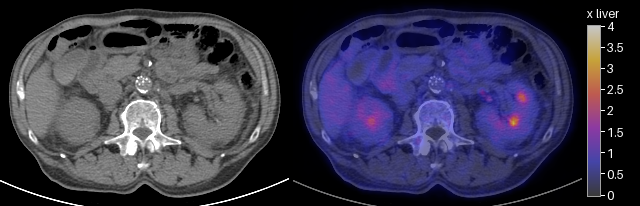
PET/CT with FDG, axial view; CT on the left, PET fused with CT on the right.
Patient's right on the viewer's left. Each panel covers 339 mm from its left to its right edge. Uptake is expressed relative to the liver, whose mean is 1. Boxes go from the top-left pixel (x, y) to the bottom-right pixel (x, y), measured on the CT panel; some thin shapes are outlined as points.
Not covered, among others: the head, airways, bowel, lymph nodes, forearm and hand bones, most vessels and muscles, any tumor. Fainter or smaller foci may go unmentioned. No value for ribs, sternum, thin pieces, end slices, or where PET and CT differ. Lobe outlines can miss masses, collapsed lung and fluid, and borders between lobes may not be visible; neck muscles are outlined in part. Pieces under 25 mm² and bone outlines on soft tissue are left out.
Abdomen.
[{"structure": "gallbladder", "location": "(57, 56) to (69, 70)"}, {"structure": "left kidney", "location": "(185, 81) to (243, 141)", "uptake": "mean uptake 1.2 times the liver's"}, {"structure": "right kidney", "location": "(55, 97) to (99, 143)", "uptake": "mean uptake 1.2 times the liver's"}, {"structure": "liver", "location": "(25, 63) to (58, 135)", "uptake": "here 1.0 times the whole liver's mean"}, {"structure": "pancreas", "location": "(101, 54) to (134, 79)", "uptake": "mean uptake 0.7 times the liver's"}, {"structure": "stomach", "location": "(101, 30) to (146, 52)", "uptake": "mean uptake 0.4 times the liver's"}, {"structure": "aorta", "location": "(135, 76) to (150, 89)"}, {"structure": "inferior vena cava", "location": "(100, 81) to (122, 103)", "uptake": "mean uptake 0.8 times the liver's"}, {"structure": "left deep back muscles", "location": "(151, 146) to (210, 183)", "uptake": "mean uptake 0.4 times the liver's"}, {"structure": "right deep back muscles", "location": "(75, 150) to (136, 183)", "uptake": "mean uptake 0.4 times the liver's"}, {"structure": "left psoas", "location": "(165, 107) to (176, 133)"}, {"structure": "right psoas", "location": "(109, 115) to (118, 133)"}, {"structure": "vertebrae (parts of two levels)", "location": "outline (137, 100) (155, 104) (160, 117) (160, 132) (179, 141) (178, 144) (166, 144) (156, 148) (151, 139) (146, 139) (153, 132) (146, 126) (138, 126) (131, 131) (141, 142) (134, 139) (125, 154) (120, 153) (116, 143) (105, 143) (124, 132) (122, 114) (130, 103) and (129, 142) to (136, 154)", "uptake": "mean uptake 0.8 times the liver's"}, {"structure": "right ribs", "location": "(17, 90) to (23, 99) and (29, 131) to (36, 143)"}, {"structure": "left rib", "location": "(250, 128) to (259, 141)"}]
Increased uptake in or close to the left kidney lies at (217, 116) to (224, 126) and (226, 94) to (231, 100); highest among them: peak uptake 3.3 times the liver's mean.